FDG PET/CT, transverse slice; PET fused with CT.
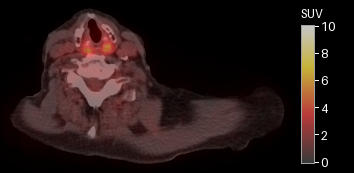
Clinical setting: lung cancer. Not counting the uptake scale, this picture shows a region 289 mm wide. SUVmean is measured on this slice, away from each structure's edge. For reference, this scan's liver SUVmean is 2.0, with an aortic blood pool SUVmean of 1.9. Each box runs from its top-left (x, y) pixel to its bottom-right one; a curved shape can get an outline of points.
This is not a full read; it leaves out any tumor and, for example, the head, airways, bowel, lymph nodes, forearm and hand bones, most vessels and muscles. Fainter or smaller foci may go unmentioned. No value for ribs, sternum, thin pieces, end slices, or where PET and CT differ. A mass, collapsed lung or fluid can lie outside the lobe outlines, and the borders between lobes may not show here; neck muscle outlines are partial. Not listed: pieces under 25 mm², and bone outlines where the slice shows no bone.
Lower neck.
| Structure | Location | Uptake |
|---|---|---|
| left deep back muscles (part) | (102, 101) to (128, 132) | SUVmean 1.1 |
| right deep back muscles (part) | (59, 94) to (85, 127) | SUVmean 1.0 |
| vertebrae (parts of three levels) | (65, 55) to (119, 77) and (101, 68) to (113, 78) and outline (69, 71) (80, 77) (87, 89) (95, 93) (112, 79) (128, 80) (94, 107) (88, 103) (81, 89) (68, 80) and (123, 90) to (135, 100) and (89, 127) to (95, 135) | SUVmean 1.5 |
Focal uptake in the lower neck, near the midline, next to the spine, at (81, 37) to (114, 55): peak SUV 5.5 in this picture.